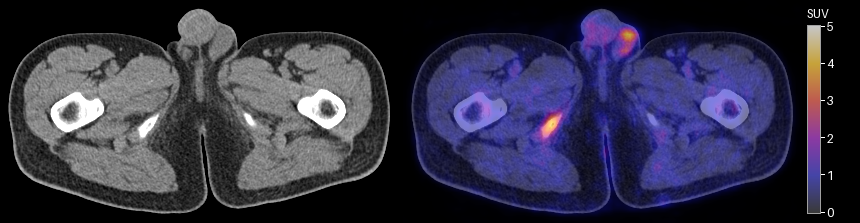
FDG PET/CT, transverse slice; CT on the left, PET fused with CT on the right.
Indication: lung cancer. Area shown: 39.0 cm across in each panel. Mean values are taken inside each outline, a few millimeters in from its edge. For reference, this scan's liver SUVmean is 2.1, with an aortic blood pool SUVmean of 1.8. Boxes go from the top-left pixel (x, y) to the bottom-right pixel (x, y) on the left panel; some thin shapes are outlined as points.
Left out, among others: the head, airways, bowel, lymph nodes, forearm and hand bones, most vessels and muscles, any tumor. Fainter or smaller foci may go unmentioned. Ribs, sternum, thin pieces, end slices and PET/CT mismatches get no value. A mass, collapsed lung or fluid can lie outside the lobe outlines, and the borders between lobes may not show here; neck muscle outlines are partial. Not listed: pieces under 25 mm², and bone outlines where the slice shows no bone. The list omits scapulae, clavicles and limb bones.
Pelvic level.
On this slice:
- Left gluteus maximus: (242, 138) to (342, 188); SUVmean 0.8
- Right gluteus maximus: (61, 144) to (173, 189); SUVmean 0.8
- Left hip bone: (245, 113) to (254, 126)
- Right hip bone: (138, 113) to (157, 137)